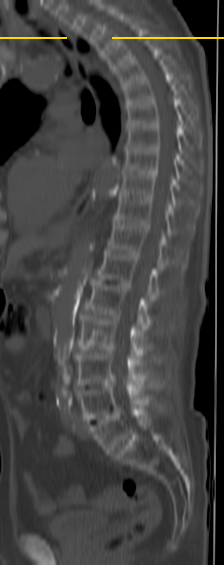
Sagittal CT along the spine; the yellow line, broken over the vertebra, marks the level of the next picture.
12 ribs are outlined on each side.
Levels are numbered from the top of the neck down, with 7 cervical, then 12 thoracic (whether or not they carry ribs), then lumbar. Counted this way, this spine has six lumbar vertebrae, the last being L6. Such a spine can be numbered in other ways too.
The line crosses the T3 vertebral body.
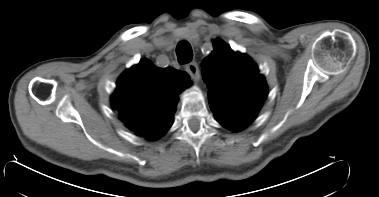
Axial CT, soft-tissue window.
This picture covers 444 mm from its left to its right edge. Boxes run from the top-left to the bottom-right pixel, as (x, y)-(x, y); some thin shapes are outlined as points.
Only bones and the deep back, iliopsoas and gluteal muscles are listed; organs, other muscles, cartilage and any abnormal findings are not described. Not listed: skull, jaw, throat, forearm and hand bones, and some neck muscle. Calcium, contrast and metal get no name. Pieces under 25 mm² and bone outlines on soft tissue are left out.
[{"structure": "part of T2", "location": "(185, 87)-(200, 95)"}, {"structure": "T3 vertebra", "location": "(180, 97)-(206, 117)"}, {"structure": "part of T4", "location": "outline (185, 119) (194, 134) (200, 129) (201, 119) (216, 131) (201, 143) (197, 155) (188, 140) (174, 137)"}, {"structure": "left 1st rib", "location": "(230, 41)-(244, 52)"}, {"structure": "left 2nd rib", "location": "(260, 65)-(267, 74)"}, {"structure": "left 3rd rib", "location": "(269, 89)-(275, 100)"}, {"structure": "left 4th rib", "location": "(255, 114)-(267, 126) and (207, 115)-(222, 129)"}, {"structure": "right 1st rib", "location": "(127, 54)-(139, 67)"}, {"structure": "right 2nd rib", "location": "(106, 82)-(114, 92)"}, {"structure": "right 3rd rib", "location": "(104, 106)-(112, 117)"}, {"structure": "right 4th rib", "location": "(119, 131)-(139, 144) and (171, 116)-(180, 130)"}, {"structure": "left clavicle", "location": "(227, 12)-(258, 23)"}, {"structure": "right clavicle", "location": "(121, 27)-(145, 40)"}, {"structure": "left humerus", "location": "(312, 30)-(355, 74)"}, {"structure": "right humerus", "location": "(28, 77)-(56, 104)"}, {"structure": "left scapula", "location": "outline (310, 59) (327, 77) (316, 80) (301, 105) (272, 134) (255, 144) (264, 133) (281, 122) (299, 101) (304, 71)"}, {"structure": "right scapula", "location": "outline (65, 96) (93, 139) (118, 152) (132, 155) (143, 163) (95, 144) (78, 123) (64, 121) (56, 113) (56, 109)"}, {"structure": "left deep back muscles", "location": "(201, 137)-(224, 157)"}, {"structure": "right deep back muscles", "location": "(167, 140)-(193, 160)"}]